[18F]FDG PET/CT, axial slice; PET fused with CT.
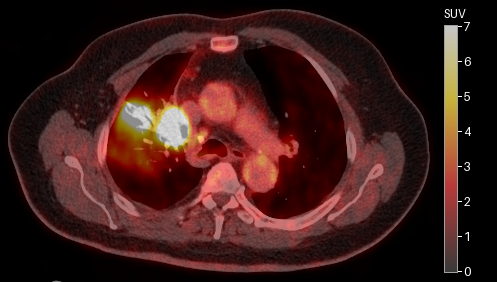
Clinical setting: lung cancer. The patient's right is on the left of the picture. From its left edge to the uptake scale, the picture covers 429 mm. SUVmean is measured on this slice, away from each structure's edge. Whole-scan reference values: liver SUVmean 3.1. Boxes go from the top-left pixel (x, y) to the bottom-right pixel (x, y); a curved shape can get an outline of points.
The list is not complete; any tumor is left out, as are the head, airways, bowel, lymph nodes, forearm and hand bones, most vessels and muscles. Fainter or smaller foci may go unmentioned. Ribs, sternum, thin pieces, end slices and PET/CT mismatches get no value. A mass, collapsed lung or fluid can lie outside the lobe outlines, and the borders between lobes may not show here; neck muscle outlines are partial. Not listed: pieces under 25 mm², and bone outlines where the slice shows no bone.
The slice passes through the chest.
On this slice:
- Left lower lobe: (252, 176) to (334, 217); SUVmean 0.9, well below the liver
- Right lower lobe: (107, 159) to (185, 208); SUVmean 1.0, well below the liver
- Left upper lobe: (244, 47) to (345, 183); SUVmean 0.7, well below the liver
- Right upper lobe: (129, 55) to (188, 96) and (147, 154) to (200, 192); SUVmean 1.0, well below the liver
- Aorta: (200, 83) to (236, 122) and (243, 153) to (277, 192); SUVmean 2.7, similar to the liver
- Pulmonary artery: (237, 106) to (279, 154); SUVmean 2.5, below the liver
- Left deep back muscles: (224, 216) to (257, 239); SUVmean 1.1
- Right deep back muscles: (181, 212) to (213, 234); SUVmean 1.2
- Left scapula: outline (377, 164) (382, 166) (382, 172) (367, 181) (354, 202) (329, 219) (330, 214) (340, 210) (358, 194) (370, 171)
- Right scapula: outline (68, 156) (76, 159) (80, 165) (85, 189) (105, 207) (115, 225) (114, 228) (110, 226) (109, 218) (102, 207) (84, 192) (81, 186) (80, 172) (65, 161)
- Sternum: (211, 36) to (237, 51)
- Vertebrae (parts of two levels): (204, 164) to (239, 192) and (203, 196) to (214, 205) and (223, 196) to (237, 208) and (203, 203) to (213, 209) and (238, 210) to (251, 222) and (214, 212) to (223, 239)
- Right ribs: (98, 127) to (106, 163) and (190, 186) to (205, 204) and (114, 193) to (139, 215)
- Left ribs: (306, 56) to (336, 98) and (346, 132) to (354, 160) and outline (241, 187) (251, 205) (276, 220) (296, 220) (313, 212) (332, 196) (339, 197) (319, 219) (302, 228) (286, 229) (257, 225) (237, 198)
An area of increased uptake lies in the chest, right of the midline, covering (118, 100) to (190, 149); peak above SUV 7, the top of the scale.